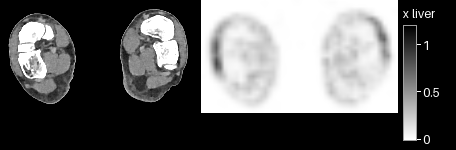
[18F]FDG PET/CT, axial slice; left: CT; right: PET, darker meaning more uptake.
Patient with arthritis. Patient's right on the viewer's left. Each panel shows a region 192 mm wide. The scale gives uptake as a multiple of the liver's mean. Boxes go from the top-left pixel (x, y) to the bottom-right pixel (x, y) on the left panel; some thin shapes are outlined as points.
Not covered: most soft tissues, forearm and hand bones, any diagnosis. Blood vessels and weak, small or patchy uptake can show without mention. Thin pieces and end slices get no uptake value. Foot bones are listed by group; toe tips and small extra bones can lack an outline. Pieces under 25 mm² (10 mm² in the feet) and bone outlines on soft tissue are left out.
The slice passes through the ankles or feet.
[{"structure": "left tarsal bones", "location": "(138, 15) to (179, 69)", "uptake": "mean uptake 0.1 times the liver's"}, {"structure": "right tarsal bones", "location": "(18, 21) to (53, 79)", "uptake": "mean uptake 0.1 times the liver's"}]